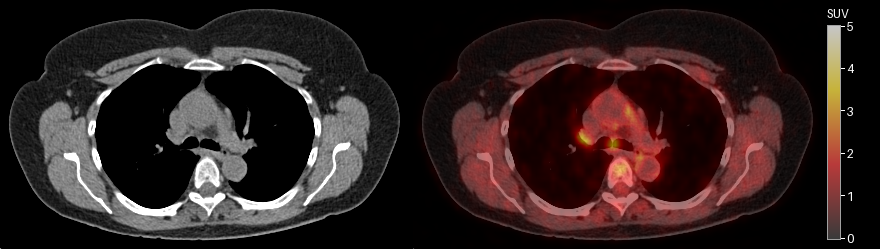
PET/CT with FDG, transverse slice; CT on the left, PET fused with CT on the right.
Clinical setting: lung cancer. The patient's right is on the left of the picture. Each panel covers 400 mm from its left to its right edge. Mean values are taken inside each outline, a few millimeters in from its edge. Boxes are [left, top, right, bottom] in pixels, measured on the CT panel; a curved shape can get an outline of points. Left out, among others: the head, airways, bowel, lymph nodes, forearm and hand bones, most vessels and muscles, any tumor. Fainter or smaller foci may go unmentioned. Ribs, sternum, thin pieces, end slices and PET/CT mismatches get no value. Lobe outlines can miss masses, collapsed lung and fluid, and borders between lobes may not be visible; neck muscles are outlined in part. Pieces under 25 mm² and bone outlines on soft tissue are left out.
Thoracic level.
Outlined structures:
Left lower lobe: [230, 177, 295, 201]; SUVmean about 0.5
Right lower lobe: outline 192,154 197,159 188,182 166,206 142,206 122,192 158,181 180,168; SUVmean about 0.5
Left upper lobe: [206, 65, 314, 178]; SUVmean about 0.4
Right upper lobe: [95, 65, 198, 190]; SUVmean about 0.4
Aorta: [181, 91, 217, 127] and [222, 154, 246, 181]; SUVmean about 1.4
Pulmonary artery: [219, 119, 246, 150]
Left deep back muscles: [215, 201, 245, 220]; SUVmean about 1.1
Right deep back muscles: [178, 204, 205, 221]; SUVmean about 1.1
Left scapula: [305, 143, 349, 203]
Right scapula: [64, 153, 110, 211]
Sternum: [186, 59, 221, 69]
Vertebra: [195, 157, 218, 187] and [190, 193, 225, 213]; SUVmean about 2.3
Right ribs: [135, 60, 157, 72] and [98, 90, 109, 104] and [89, 122, 95, 135] and [93, 150, 101, 170] and outline 116,193 141,207 152,210 181,203 173,214 152,215 130,209 119,200
Left ribs: [244, 60, 274, 73] and [298, 90, 311, 103] and [313, 119, 320, 136] and [307, 148, 315, 166] and outline 295,188 294,195 288,201 275,207 245,208 233,197 253,202 271,202
There is a focus of increased uptake in the chest, right of the midline, next to the right upper lobe (peak SUV 3.4 in this picture), at [165, 134, 175, 143]. There is a focus of increased uptake in the chest, near the midline (peak SUV 3.3 in this picture), at [196, 140, 203, 147].